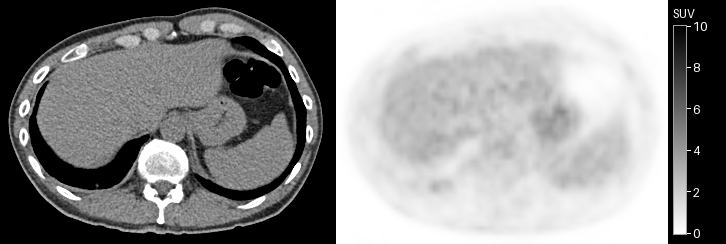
18F-FDG PET/CT, transverse slice; CT on the left, PET in inverted gray scale on the right.
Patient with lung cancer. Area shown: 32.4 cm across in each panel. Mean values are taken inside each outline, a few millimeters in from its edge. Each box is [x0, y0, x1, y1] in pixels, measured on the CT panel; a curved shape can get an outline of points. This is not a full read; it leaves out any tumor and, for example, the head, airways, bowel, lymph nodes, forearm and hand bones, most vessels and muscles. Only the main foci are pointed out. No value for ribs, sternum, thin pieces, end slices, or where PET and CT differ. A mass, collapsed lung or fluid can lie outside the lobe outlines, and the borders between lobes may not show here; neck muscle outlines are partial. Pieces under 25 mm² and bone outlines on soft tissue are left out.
Level of the lung bases and upper abdomen.
[{"structure": "liver", "location": "[36, 39, 224, 167]", "uptake": "mean SUV 2.5"}, {"structure": "lower lobe of the left lung", "location": "outline 248,44 260,44 283,62 304,105 304,142 297,160 276,186 251,198 232,198 210,190 197,176 225,190 258,190 277,181 287,170 299,143 298,111 284,71"}, {"structure": "lower lobe of the right lung", "location": "outline 31,116 50,152 73,169 103,169 116,160 125,145 144,136 147,138 139,146 130,166 127,169 121,167 117,182 113,183 112,177 105,181 96,180 88,184 91,188 81,186 85,184 79,179 76,185 71,185 48,172 37,157 31,142 and [37, 88, 43, 98]", "uptake": "mean SUV 1.1"}, {"structure": "upper lobe of the left lung", "location": "[237, 37, 258, 44]"}, {"structure": "spleen", "location": "[204, 113, 293, 189]", "uptake": "mean SUV 2.2"}, {"structure": "stomach with its contents", "location": "[188, 94, 246, 146]", "uptake": "mean SUV 3.3"}, {"structure": "aorta", "location": "[161, 117, 184, 141]", "uptake": "mean SUV 2.1"}, {"structure": "IVC", "location": "[131, 117, 146, 130]"}, {"structure": "left paraspinal muscles", "location": "[167, 198, 232, 224]", "uptake": "mean SUV 0.7"}, {"structure": "right paraspinal muscles", "location": "[91, 194, 156, 220]", "uptake": "mean SUV 0.7"}, {"structure": "vertebrae (parts of two levels)", "location": "[139, 139, 187, 197] and [144, 184, 156, 195] and [147, 196, 180, 223]"}, {"structure": "right ribs", "location": "[62, 44, 86, 61] and [34, 67, 47, 81] and [19, 101, 29, 115] and [19, 128, 27, 144] and [28, 156, 43, 176] and [56, 187, 79, 198]"}, {"structure": "left ribs", "location": "[268, 41, 281, 55] and [288, 65, 298, 81] and [304, 94, 310, 107] and [307, 125, 312, 141] and [287, 162, 300, 183] and [239, 196, 264, 207]"}]